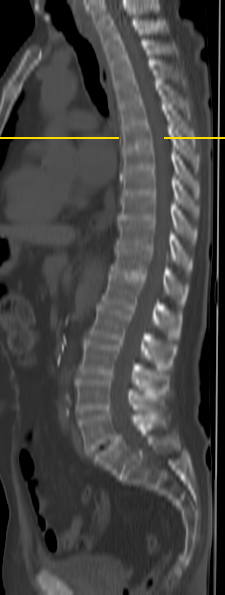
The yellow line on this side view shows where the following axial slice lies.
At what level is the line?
Level: T7.
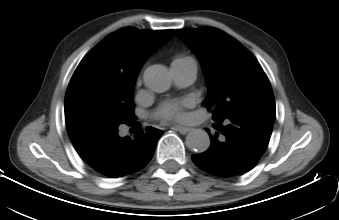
Transverse CT slice, soft-tissue window.
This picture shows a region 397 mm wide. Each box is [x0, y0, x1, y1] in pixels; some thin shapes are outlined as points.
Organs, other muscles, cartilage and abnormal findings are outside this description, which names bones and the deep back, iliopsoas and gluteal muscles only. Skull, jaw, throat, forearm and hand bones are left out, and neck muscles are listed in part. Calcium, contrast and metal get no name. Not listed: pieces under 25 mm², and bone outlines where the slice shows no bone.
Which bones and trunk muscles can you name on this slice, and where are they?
Structures:
- Part of T6: [169, 185, 172, 194]
- T7 vertebra: [157, 134, 184, 164] and [151, 170, 188, 184]
- Left 4th rib: [257, 55, 274, 83]
- Left 5th rib: [276, 104, 283, 122]
- Left 6th rib: [268, 133, 279, 152]
- Left 7th rib: outline 260,165 263,165 249,182 245,184 236,184 241,176
- Right 4th rib: [63, 52, 83, 83]
- Right 5th rib: [56, 107, 64, 134]
- Right 6th rib: [67, 147, 82, 170]
- Right 7th rib: [101, 178, 123, 187]
- Sternum: [150, 18, 183, 29]
- Left scapula: outline 308,132 310,139 304,146 295,148 279,164 264,170 267,165 276,163 286,155 292,145
- Right scapula: outline 33,143 38,145 63,170 77,172 81,176 77,177 64,173 48,158 37,157 30,147
- Left deep back muscles: [176, 179, 205, 195]
- Right deep back muscles: [137, 179, 166, 194]